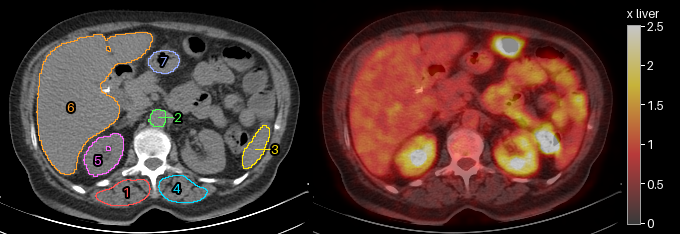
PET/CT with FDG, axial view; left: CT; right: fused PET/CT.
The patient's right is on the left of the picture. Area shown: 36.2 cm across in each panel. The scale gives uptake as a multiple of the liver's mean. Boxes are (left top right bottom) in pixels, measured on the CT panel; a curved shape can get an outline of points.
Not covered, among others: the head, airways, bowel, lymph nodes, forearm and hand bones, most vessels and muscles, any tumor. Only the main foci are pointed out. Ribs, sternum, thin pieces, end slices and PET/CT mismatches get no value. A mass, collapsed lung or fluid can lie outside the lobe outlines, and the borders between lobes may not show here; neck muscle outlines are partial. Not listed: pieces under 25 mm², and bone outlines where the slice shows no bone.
Abdomen.
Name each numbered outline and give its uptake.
1: right deep back muscles, mean uptake 0.3 times the liver's
2: aorta, mean uptake 0.8 times the liver's
3: spleen, mean uptake 0.9 times the liver's
4: left deep back muscles, mean uptake 0.3 times the liver's
5: right kidney, mean uptake 2.2 times the liver's
6: liver, mean uptake on this slice 1.0 times the whole liver's mean
7: stomach, mean uptake 1.0 times the liver's; within 1 cm of its outline or inside it: peak uptake 2.0 times the liver's mean
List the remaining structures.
Left kidney: (182 129 225 173); mean uptake 2.0 times the liver's
Pancreas: (124 72 156 108); mean uptake 0.8 times the liver's
Inferior vena cava: (127 106 140 118)
Left psoas: (171 149 175 159)
Right psoas: (128 151 133 161)
Vertebra: outline 151,130 166,137 169,148 164,162 179,170 177,172 165,169 158,174 154,189 147,174 139,171 123,174 139,162 134,145 135,138; mean uptake 0.9 times the liver's
Right ribs: (31 129 36 148) and (97 180 108 185) and (73 186 84 193)
Left ribs: (234 174 247 184) and (200 179 215 182)
Increased uptake in or close to the left kidney lies at (189 151 219 170) and (208 139 214 146); highest among them: peak above 2.5 times the liver's mean, the top of the scale. On PET there is increased uptake at (95 144 118 166), in or next to the right kidney (peak above 2.5 times the liver's mean, the top of the scale).
There is also increased uptake at (182 38 207 55) (peak above 2.5 times the liver's mean, the top of the scale), outside the named organs. Uptake is also increased at (221 128 246 152) (peak above 2.5 times the liver's mean, the top of the scale).